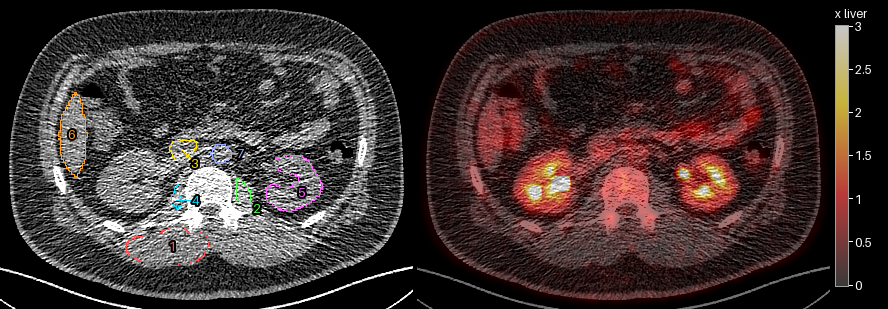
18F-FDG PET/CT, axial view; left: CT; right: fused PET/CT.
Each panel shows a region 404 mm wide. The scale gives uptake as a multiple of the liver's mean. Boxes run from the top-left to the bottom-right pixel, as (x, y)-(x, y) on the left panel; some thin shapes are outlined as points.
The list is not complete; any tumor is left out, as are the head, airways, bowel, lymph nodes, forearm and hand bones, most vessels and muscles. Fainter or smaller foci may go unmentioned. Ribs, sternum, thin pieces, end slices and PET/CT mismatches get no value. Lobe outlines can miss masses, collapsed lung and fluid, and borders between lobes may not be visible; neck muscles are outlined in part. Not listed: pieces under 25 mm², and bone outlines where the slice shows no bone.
Abdominal level.
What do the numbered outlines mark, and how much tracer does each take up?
1: right paraspinal muscles, about 0.2 x liver
2: left psoas muscle
3: IVC, about 0.8 x liver
4: right psoas muscle
5: left kidney, about 1.5 x liver
6: liver
7: aorta, about 0.7 x liver
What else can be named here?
Right kidney: (95, 149)-(162, 213); about 1.7 x liver
Left paraspinal muscles: (222, 218)-(296, 263); about 0.2 x liver
Vertebra: (174, 167)-(241, 232); about 1.0 x liver
Right ribs: (54, 167)-(64, 192) and (103, 221)-(124, 231) and (142, 221)-(153, 226)
Left ribs: (359, 138)-(365, 163) and (302, 212)-(322, 226)
Increased uptake in or close to the left kidney lies at (261, 168)-(272, 178), (279, 185)-(293, 196) and (290, 166)-(307, 186); brightest of these: peak above the display maximum of 3 x liver. On PET there is increased uptake at (110, 184)-(124, 200) and (127, 164)-(152, 196), in or next to the right kidney (highest among them: peak above the display maximum of 3 x liver).